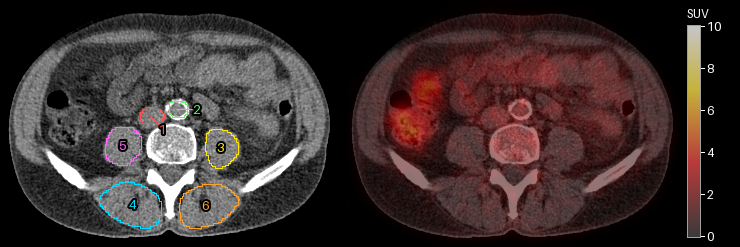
18F-FDG PET/CT, axial slice; left: CT; right: fused PET/CT.
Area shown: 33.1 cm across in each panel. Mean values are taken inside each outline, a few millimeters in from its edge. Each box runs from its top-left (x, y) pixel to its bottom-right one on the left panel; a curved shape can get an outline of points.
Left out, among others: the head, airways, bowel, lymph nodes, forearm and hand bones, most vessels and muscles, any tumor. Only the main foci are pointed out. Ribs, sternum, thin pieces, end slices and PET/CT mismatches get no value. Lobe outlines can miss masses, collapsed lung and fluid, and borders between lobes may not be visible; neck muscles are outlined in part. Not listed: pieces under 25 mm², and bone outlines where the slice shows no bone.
Lower abdomen, at the iliac crests.
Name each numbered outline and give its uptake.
1: IVC
2: aorta, mean SUV 2.1
3: left psoas muscle, mean SUV 0.9
4: right paraspinal muscles, mean SUV 0.8
5: right psoas muscle, mean SUV 0.9
6: left paraspinal muscles, mean SUV 0.7
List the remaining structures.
Left iliac bone: outline (299, 146) (290, 165) (279, 174) (250, 191) (240, 192) (246, 182); mean SUV 1.0
Right iliac bone: outline (43, 149) (50, 150) (58, 159) (76, 170) (91, 188) (78, 188) (63, 177); mean SUV 1.0
Vertebra: (146, 124) to (196, 163) and outline (151, 170) (169, 187) (193, 170) (193, 181) (183, 185) (173, 198) (171, 217) (166, 215) (165, 193) (158, 185) (148, 181); mean SUV 2.0
There is also increased uptake at (54, 113) to (75, 138) and (75, 79) to (92, 99) (brightest of these: SUV up to 4.8 here), outside the named organs.